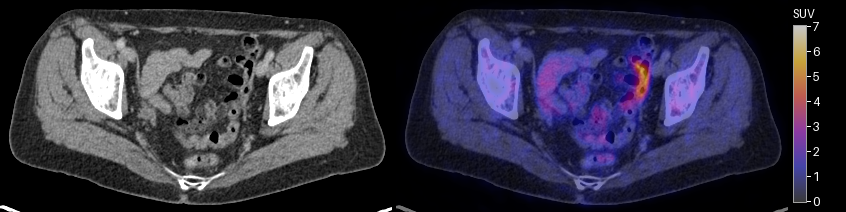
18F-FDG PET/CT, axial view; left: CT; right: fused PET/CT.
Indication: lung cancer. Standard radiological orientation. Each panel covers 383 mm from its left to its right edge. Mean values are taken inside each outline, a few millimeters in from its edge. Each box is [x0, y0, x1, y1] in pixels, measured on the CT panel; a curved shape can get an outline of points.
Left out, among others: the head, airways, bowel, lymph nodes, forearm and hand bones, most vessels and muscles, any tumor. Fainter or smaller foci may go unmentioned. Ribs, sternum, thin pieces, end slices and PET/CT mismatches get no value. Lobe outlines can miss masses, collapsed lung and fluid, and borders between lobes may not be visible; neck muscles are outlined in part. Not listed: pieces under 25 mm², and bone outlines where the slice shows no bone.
Pelvis.
[{"structure": "left external iliac artery", "location": "[265, 49, 274, 60]"}, {"structure": "right external iliac or femoral artery", "location": "[116, 38, 124, 48]"}, {"structure": "left external iliac or femoral vein", "location": "[255, 60, 267, 76]"}, {"structure": "right external iliac or femoral vein", "location": "[122, 46, 135, 60]"}, {"structure": "left gluteus maximus", "location": "outline 342,123 348,123 343,144 332,150 289,160 246,179 230,176 247,155 282,137", "uptake": "mean SUV 0.7"}, {"structure": "right gluteus maximus", "location": "outline 39,108 62,120 94,126 127,141 161,166 164,179 155,181 106,157 50,139 42,128", "uptake": "mean SUV 0.7"}, {"structure": "left gluteus medius", "location": "[296, 55, 352, 128]", "uptake": "mean SUV 0.9"}, {"structure": "right gluteus medius", "location": "[36, 45, 75, 119]", "uptake": "mean SUV 0.9"}, {"structure": "left gluteus minimus", "location": "outline 325,49 332,54 326,84 311,110 296,119 315,80 318,55", "uptake": "mean SUV 0.9"}, {"structure": "right gluteus minimus", "location": "outline 65,40 72,45 75,74 92,108 76,99 62,77 59,55", "uptake": "mean SUV 0.8"}, {"structure": "left iliopsoas muscle", "location": "[270, 34, 317, 71]", "uptake": "mean SUV 0.9"}, {"structure": "right iliopsoas muscle", "location": "[78, 25, 123, 64]", "uptake": "mean SUV 1.0"}, {"structure": "left iliac bone and acetabulum", "location": "[268, 46, 312, 125]", "uptake": "mean SUV 1.8"}, {"structure": "right iliac bone and acetabulum", "location": "[81, 38, 123, 119]", "uptake": "mean SUV 1.6"}, {"structure": "sacrum", "location": "[175, 174, 220, 188]"}]
There is increased uptake outside the named organs at [240, 63, 251, 95] (SUV up to 5.5 here).